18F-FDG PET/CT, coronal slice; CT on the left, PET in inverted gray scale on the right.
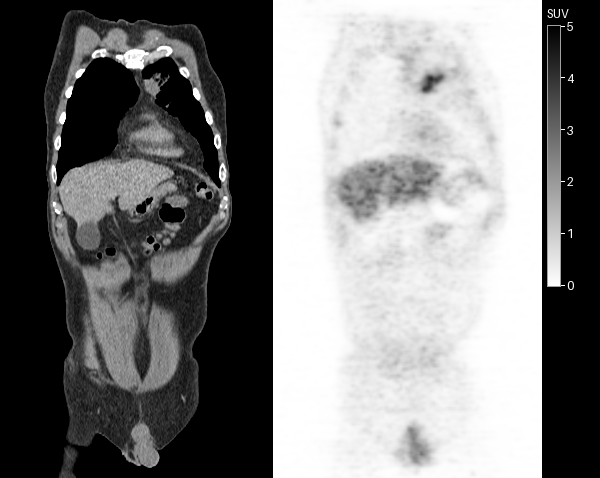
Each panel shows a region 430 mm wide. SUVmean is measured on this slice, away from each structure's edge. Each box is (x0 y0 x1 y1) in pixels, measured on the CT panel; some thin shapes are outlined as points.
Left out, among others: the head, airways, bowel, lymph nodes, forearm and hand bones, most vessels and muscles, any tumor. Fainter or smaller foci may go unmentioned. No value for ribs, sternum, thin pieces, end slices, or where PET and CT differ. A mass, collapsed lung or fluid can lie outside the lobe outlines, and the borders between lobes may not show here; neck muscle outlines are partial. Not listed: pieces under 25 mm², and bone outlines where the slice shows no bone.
The plane lies in the front part of the trunk.
[{"structure": "gallbladder", "location": "(77 219 98 245)", "uptake": "SUVmean 0.4"}, {"structure": "liver", "location": "(59 159 172 226)", "uptake": "SUVmean 2.2"}, {"structure": "right lower lobe", "location": "(57 169 64 183)"}, {"structure": "right middle lobe", "location": "(57 109 121 170)", "uptake": "SUVmean 0.3"}, {"structure": "left upper lobe", "location": "outline 166,58 170,58 182,78 189,82 191,95 199,103 203,111 204,121 211,131 215,151 217,152 219,185 204,168 204,152 200,142 189,130 186,130 178,115 173,115 155,102 161,86 165,82 173,81 174,75 167,70 161,70 159,74 158,72 153,72 149,78 143,78 142,76 142,71 146,67", "uptake": "SUVmean 0.5"}, {"structure": "right upper lobe", "location": "(67 58 137 111)", "uptake": "SUVmean 0.3"}, {"structure": "stomach", "location": "outline 162,182 172,182 176,187 175,190 162,196 152,206 151,211 145,215 129,215 127,210 142,201 153,187", "uptake": "SUVmean 1.0"}, {"structure": "right ventricle", "location": "(133 112 180 156)", "uptake": "SUVmean 1.2"}, {"structure": "sternum", "location": "(123 51 145 68)"}, {"structure": "right ribs", "location": "(92 51 103 57) and (75 69 83 78) and (65 88 72 96) and (59 112 64 123) and (54 137 60 149) and (52 165 56 181) and (53 202 61 213)"}, {"structure": "left ribs", "location": "(158 47 171 55) and (180 67 187 78) and (193 88 199 100) and (205 112 211 125) and (214 135 219 147) and (219 163 225 179)"}]
A focus of increased uptake lies in the chest, left of the midline, next to the left upper lobe, at (149 75 168 91); peak SUV 4.3 in this picture.